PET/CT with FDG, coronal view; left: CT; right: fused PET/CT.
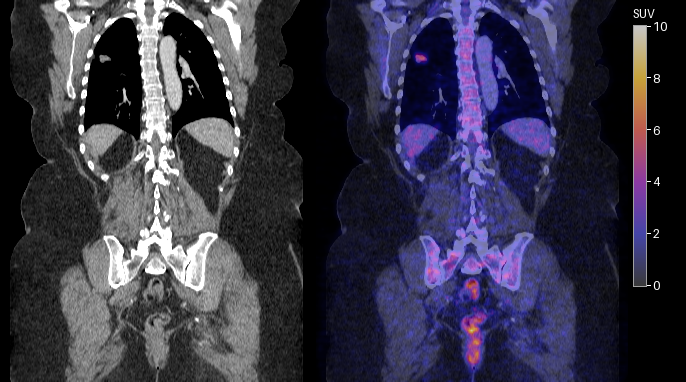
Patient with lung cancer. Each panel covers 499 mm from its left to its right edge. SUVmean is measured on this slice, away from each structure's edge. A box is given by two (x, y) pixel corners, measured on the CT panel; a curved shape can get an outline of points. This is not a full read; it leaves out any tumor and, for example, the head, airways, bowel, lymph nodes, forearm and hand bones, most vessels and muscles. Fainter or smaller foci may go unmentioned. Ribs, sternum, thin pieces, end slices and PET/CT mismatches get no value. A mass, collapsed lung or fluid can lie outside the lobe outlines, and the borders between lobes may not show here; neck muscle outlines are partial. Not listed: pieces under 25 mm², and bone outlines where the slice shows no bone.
The plane lies in the back part of the trunk.
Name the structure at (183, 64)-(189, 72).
Pulmonary artery.
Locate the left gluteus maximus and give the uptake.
At (200, 288)-(257, 381); SUVmean 1.0.
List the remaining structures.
Right ribs: (122, 13)-(135, 18) and (105, 17)-(118, 25) and (136, 22)-(139, 29) and (94, 34)-(99, 42) and (138, 36)-(139, 40) and (87, 49)-(92, 57) and (84, 64)-(89, 70) and (82, 77)-(87, 85) and (82, 90)-(86, 98) and (80, 107)-(83, 115) and (142, 114)-(145, 121) and (79, 125)-(83, 134) and (140, 131)-(144, 139) and (80, 144)-(84, 153) and (134, 152)-(143, 160) and (88, 161)-(93, 169) and (102, 172)-(109, 179)
Right clavicle: (79, 0)-(85, 5)
Aorta: (159, 37)-(181, 109); SUVmean 2.0
Left upper lobe: (164, 13)-(218, 72); SUVmean 0.7
Right lower lobe: (84, 56)-(140, 138); SUVmean 0.8
Left gluteus medius: (205, 240)-(242, 300); SUVmean 1.1
Vertebrae (parts of 18 levels): (136, 0)-(144, 5) and (154, 0)-(162, 3) and (154, 0)-(168, 10) and (127, 2)-(143, 12) and (154, 11)-(158, 25) and (136, 13)-(143, 20) and (140, 26)-(157, 38) and (141, 39)-(156, 50) and (140, 51)-(156, 63) and (141, 62)-(156, 76) and (143, 73)-(160, 87) and (144, 86)-(162, 100) and (146, 99)-(164, 113) and (146, 114)-(165, 128) and (146, 131)-(151, 139) and (157, 131)-(165, 141) and (145, 146)-(154, 168) and (158, 146)-(166, 168) and (164, 161)-(177, 175) and (145, 163)-(148, 171) and (153, 170)-(164, 183) and (167, 180)-(168, 184) and (154, 185)-(158, 197) and (154, 200)-(158, 212) and outline (155, 217) (163, 234) (165, 233) (166, 228) (168, 228) (166, 237) (162, 237) (157, 229) (151, 229) and (144, 228)-(147, 235) and (141, 230)-(142, 235) and (168, 232)-(170, 237) and outline (153, 234) (159, 240) (167, 242) (164, 248) (162, 248) (160, 244) (154, 241) (149, 242) (145, 248) (144, 246) (143, 248) (141, 242) (148, 240); SUVmean 3.3
Left ribs: (169, 2)-(182, 12) and (160, 11)-(167, 16) and (193, 21)-(201, 27) and (158, 22)-(161, 29) and (206, 36)-(213, 42) and (214, 51)-(218, 57) and (218, 64)-(223, 70) and (222, 77)-(228, 85) and (226, 90)-(231, 98) and (230, 107)-(234, 115) and (235, 127)-(238, 136) and (167, 133)-(170, 139) and (233, 148)-(237, 156) and (168, 150)-(173, 158) and (228, 165)-(231, 173) and (218, 185)-(221, 190)
Right deep back muscles: (112, 172)-(152, 242); SUVmean 1.2
Spleen: (185, 118)-(232, 156); SUVmean 2.4
Right gluteus maximus: (61, 266)-(121, 381); SUVmean 0.9
Left lower lobe: (172, 64)-(232, 136); SUVmean 0.9
Left ilium: (185, 232)-(215, 289); SUVmean 2.6
Liver: (86, 125)-(121, 156); SUVmean 2.7
Right gluteus medius: (84, 238)-(109, 287); SUVmean 1.1
Sacrum: (161, 245)-(189, 282) and (124, 247)-(147, 282) and (145, 258)-(165, 274); SUVmean 2.8
Right upper lobe: (94, 19)-(137, 61) and (93, 58)-(95, 63); SUVmean 0.7
Left deep back muscles: (161, 176)-(190, 235); SUVmean 1.2
Left scapula: outline (224, 0) (231, 0) (235, 6) (235, 8) (231, 9) (231, 14) (232, 20) (236, 22) (239, 28) (237, 50) (226, 22) (211, 10) (213, 6) (220, 7); SUVmean 1.3
Right ilium: (104, 236)-(123, 287); SUVmean 3.0
Right scapula: outline (55, 0) (68, 0) (66, 12) (73, 21) (84, 21) (85, 17) (88, 17) (85, 27) (82, 27) (75, 34) (73, 41) (70, 75) (74, 94) (72, 98) (68, 94) (66, 84) (69, 76) (73, 34) (69, 27) (66, 13) (56, 8); SUVmean 1.5
A focus of increased uptake lies in the right lung field, in or next to the right lower lobe, at (100, 54)-(108, 59); peak SUV 5.3 in this picture.
There is increased uptake outside the named organs at (149, 318)-(165, 347), (151, 348)-(162, 362), (150, 281)-(160, 287) and (155, 288)-(159, 297) (highest among them: peak SUV 9.0 in this picture).